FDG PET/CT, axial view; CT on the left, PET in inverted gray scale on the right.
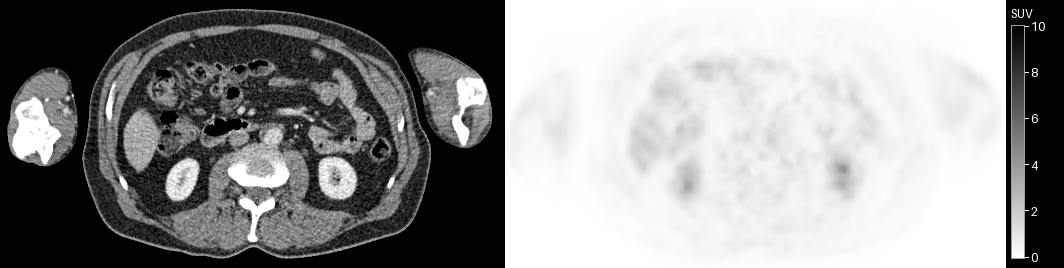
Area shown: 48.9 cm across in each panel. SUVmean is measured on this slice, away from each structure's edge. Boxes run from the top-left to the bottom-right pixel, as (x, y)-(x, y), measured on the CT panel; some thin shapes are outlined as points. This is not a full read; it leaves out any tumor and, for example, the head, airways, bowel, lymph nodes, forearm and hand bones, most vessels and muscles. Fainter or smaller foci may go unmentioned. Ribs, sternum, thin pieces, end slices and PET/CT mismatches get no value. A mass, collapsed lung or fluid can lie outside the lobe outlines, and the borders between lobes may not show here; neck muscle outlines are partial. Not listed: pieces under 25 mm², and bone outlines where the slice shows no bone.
Abdominal level.
Left kidney, (318, 157)-(356, 199), mean SUV 2.2, above the liver. Right kidney (166, 158)-(199, 201): mean SUV 2.2, above the liver. Liver (123, 109)-(159, 170): mean SUV 1.6. Aorta, (263, 128)-(282, 145), mean SUV 1.2, below the liver. The IVC is at (229, 132)-(248, 145). The left paraspinal muscles are at (260, 209)-(334, 247), mean SUV 0.6. Right paraspinal muscles, (177, 208)-(248, 245), mean SUV 0.5. Left psoas muscle, (289, 152)-(307, 198), mean SUV 0.8. The right psoas muscle is at (209, 157)-(228, 196), mean SUV 0.7. Left humerus, (452, 78)-(485, 143), mean SUV 0.6. Right humerus (15, 98)-(59, 162): mean SUV 0.6. Vertebra at (229, 165)-(288, 187) and outline (244, 199) (250, 200) (257, 208) (261, 203) (273, 200) (273, 207) (264, 210) (257, 219) (254, 226) (256, 237) (254, 241) (249, 239) (252, 212) (250, 208) (243, 207) (241, 204) (241, 200). Right ribs: (107, 102)-(111, 116) and (120, 177)-(126, 188). Left ribs at (398, 117)-(404, 128) and (389, 177)-(394, 187).